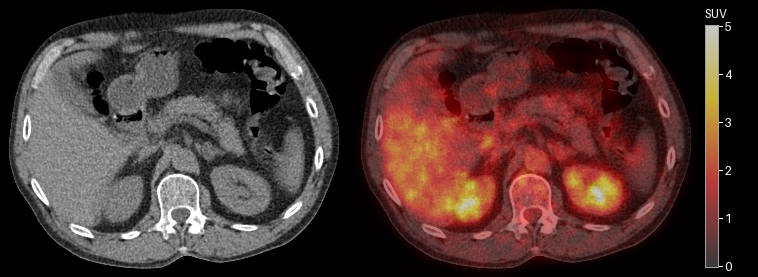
18F-FDG PET/CT, transverse slice; CT on the left, PET fused with CT on the right.
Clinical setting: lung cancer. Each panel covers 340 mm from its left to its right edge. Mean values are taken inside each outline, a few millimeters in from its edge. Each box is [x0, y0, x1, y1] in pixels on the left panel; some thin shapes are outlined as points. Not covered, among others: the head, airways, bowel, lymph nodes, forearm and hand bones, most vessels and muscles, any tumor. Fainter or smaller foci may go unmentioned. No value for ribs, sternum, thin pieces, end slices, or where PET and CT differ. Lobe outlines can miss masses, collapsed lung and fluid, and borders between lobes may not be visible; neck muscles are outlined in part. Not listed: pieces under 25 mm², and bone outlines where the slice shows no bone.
Abdominal level.
On this slice:
- Left adrenal gland: [202, 142, 224, 159]
- Right adrenal gland: [135, 157, 143, 162]
- Gallbladder: [53, 66, 90, 112]
- Left kidney: [210, 165, 271, 215]; SUVmean 2.9
- Right kidney: [99, 176, 143, 221]; SUVmean 3.1
- Liver: [30, 51, 132, 226] and [124, 45, 141, 52]; SUVmean 2.1
- Pancreas: outline 187,96 209,100 220,111 222,119 232,120 243,152 222,145 221,139 213,133 211,122 195,113 184,113 175,121 168,121 158,132 156,130 164,125 150,120 158,115 168,100; SUVmean 1.1
- Spleen: [279, 131, 303, 192]
- Stomach: [108, 48, 178, 102]; SUVmean 0.9
- Aorta: [171, 148, 195, 170]; SUVmean 1.9
- Inferior vena cava: [139, 145, 157, 158]
- Portal and splenic vein: [179, 116, 207, 132] and [150, 122, 163, 130]
- Left deep back muscles: [191, 225, 263, 253]; SUVmean 0.7
- Right deep back muscles: [99, 234, 177, 258]; SUVmean 0.7
- Left psoas: [204, 191, 207, 202]
- Right psoas: [150, 205, 157, 215]
- Vertebrae (parts of two levels): [150, 174, 207, 238] and [190, 227, 197, 232]; SUVmean 1.6
- Right ribs: [24, 114, 30, 139] and [31, 179, 47, 204] and [70, 223, 92, 236] and [122, 231, 138, 238]
- Left ribs: [292, 66, 301, 76] and [307, 97, 317, 116] and [316, 146, 321, 167] and [285, 202, 301, 216] and [233, 225, 257, 230]
Increased uptake in or close to the left kidney lies at [239, 186, 252, 202]; peak above SUV 5, the top of the scale. On PET there is increased uptake at [105, 198, 124, 212], in or next to the right kidney (peak SUV 4.7 in this picture).